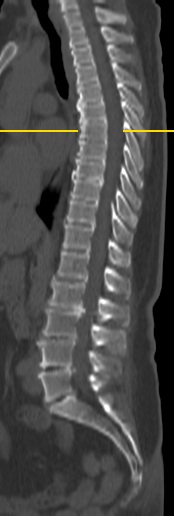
The yellow line on this side view shows where the following axial slice lies.
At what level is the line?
The line runs through the body of T7.
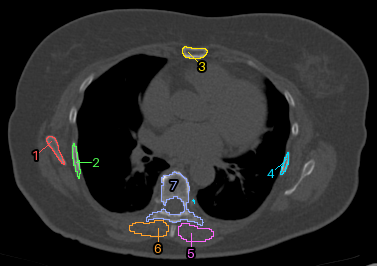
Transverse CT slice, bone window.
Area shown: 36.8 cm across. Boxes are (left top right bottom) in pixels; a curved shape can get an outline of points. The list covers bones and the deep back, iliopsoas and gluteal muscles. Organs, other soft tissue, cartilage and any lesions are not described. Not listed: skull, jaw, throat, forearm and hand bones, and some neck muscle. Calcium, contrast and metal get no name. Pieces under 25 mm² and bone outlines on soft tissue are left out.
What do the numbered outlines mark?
1: right scapula
2: right rib 7
3: sternum
4: left rib 7
5: left paraspinal muscles
6: right paraspinal muscles
7: T7
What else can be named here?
Part of T6: (170 225 176 235)
Left rib 5: (284 91 294 107)
Left rib 6: (292 123 297 134)
Right rib 5: (80 75 92 91)
Right rib 6: (69 108 76 122)
Left scapula: (285 160 314 194)